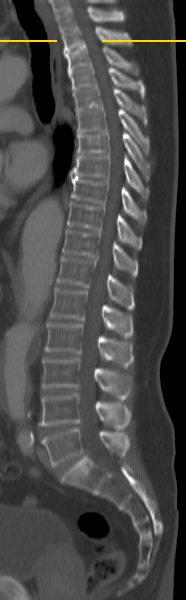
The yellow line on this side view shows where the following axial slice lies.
The line runs through the body of T2.
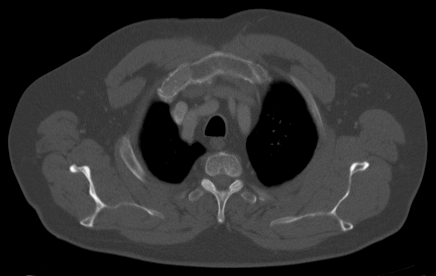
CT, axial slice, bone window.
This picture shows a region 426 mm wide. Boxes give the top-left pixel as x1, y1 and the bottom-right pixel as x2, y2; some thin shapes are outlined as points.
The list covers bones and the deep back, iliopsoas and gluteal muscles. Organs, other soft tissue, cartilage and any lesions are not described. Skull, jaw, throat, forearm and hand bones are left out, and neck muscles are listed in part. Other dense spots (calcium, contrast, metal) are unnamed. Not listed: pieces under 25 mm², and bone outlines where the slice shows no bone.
Structures:
- T2 vertebra: x1=206 y1=153 x2=240 y2=176 and outline 201,182 204,185 214,186 218,191 228,191 230,188 242,186 239,190 230,193 226,199 222,222 216,218 218,200
- Part of T3: x1=189 y1=189 x2=202 y2=199 and x1=241 y1=191 x2=255 y2=202 and x1=229 y1=180 x2=242 y2=187 and x1=203 y1=179 x2=214 y2=185
- Left 2nd rib: outline 292,77 302,83 316,105 317,112 322,120 322,132 320,132 317,119 313,116 306,97 293,82
- Left 3rd rib: x1=257 y1=191 x2=266 y2=200
- Right 1st rib: x1=163 y1=73 x2=177 y2=96
- Right 2nd rib: outline 124,137 128,140 135,159 145,173 143,181 130,170 121,156 119,149 123,145
- Sternum: x1=188 y1=51 x2=251 y2=84
- Left scapula: outline 356,161 367,161 369,165 352,176 349,193 336,210 340,219 352,225 350,229 342,230 338,221 329,215 304,216 289,223 270,226 278,218 330,211 345,194 350,166
- Right scapula: outline 72,164 88,166 96,194 106,205 113,207 122,201 133,202 159,212 163,218 158,215 153,216 135,205 124,204 115,208 102,209 92,226 83,225 81,221 94,212 95,203 89,194 89,185 85,177 69,170
- Left deep back muscles: x1=227 y1=196 x2=254 y2=221
- Right deep back muscles: x1=186 y1=194 x2=215 y2=221